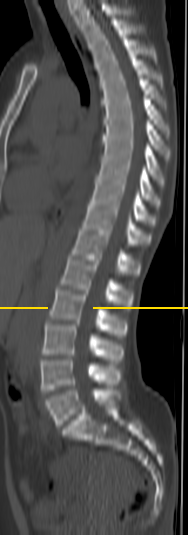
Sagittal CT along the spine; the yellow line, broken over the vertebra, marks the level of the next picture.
The slice is at L2.
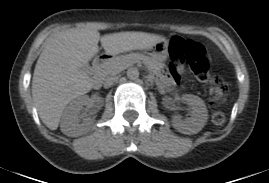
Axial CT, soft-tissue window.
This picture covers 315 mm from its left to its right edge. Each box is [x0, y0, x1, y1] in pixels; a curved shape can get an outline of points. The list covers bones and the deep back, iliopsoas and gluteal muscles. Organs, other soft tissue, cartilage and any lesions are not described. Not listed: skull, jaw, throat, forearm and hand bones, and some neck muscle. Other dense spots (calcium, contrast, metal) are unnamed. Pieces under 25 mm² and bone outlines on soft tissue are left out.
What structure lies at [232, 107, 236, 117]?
Left rib 11.
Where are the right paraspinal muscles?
At [75, 130, 126, 157].
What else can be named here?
L2: outline 128,83 141,88 145,113 163,123 153,123 148,131 141,123 133,124 139,113 135,109 126,109 121,116 128,124 121,124 114,133 109,125 98,125 114,117 115,93 118,87
Left psoas muscle: [148, 96, 156, 112]
Right rib 11: [33, 109, 38, 123]
Right rib 10: [23, 75, 29, 87]
Right psoas muscle: [105, 97, 112, 117]
Part of L1: [128, 145, 135, 150]
Left paraspinal muscles: [138, 126, 187, 156]